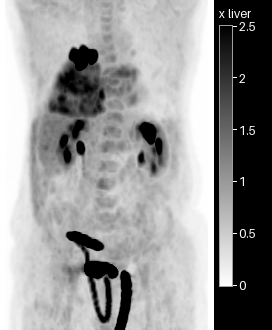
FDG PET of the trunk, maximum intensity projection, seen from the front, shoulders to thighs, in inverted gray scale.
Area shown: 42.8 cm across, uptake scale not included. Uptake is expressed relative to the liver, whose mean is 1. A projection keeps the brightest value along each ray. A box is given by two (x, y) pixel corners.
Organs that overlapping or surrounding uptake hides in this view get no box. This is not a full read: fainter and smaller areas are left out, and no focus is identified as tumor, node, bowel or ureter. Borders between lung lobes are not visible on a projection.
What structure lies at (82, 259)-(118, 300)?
Urinary bladder, peak above 2.5 times the liver's mean, the top of the scale.
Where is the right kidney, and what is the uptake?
At (48, 109)-(94, 170); peak above 2.5 times the liver's mean, the top of the scale.
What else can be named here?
Left kidney: (128, 117)-(167, 180); peak above 2.5 times the liver's mean, the top of the scale
Increased uptake in the chest, right of the midline covers (67, 44)-(98, 71) (peak above 2.5 times the liver's mean, the top of the scale). Increased uptake in the chest, right of the midline covers (47, 59)-(105, 115) (peak above 2.5 times the liver's mean, the top of the scale). Focal uptake in the chest, left of the midline, at (109, 67)-(135, 78): peak uptake 1.8 times the liver's mean.
Further increased uptake at (114, 269)-(132, 329) (peak above 2.5 times the liver's mean, the top of the scale) lies outside the named organs, though on this projection it may overlap them. There is also increased uptake at (65, 232)-(104, 261) and (87, 277)-(111, 323) on this projection (brightest of these: peak above 2.5 times the liver's mean, the top of the scale).